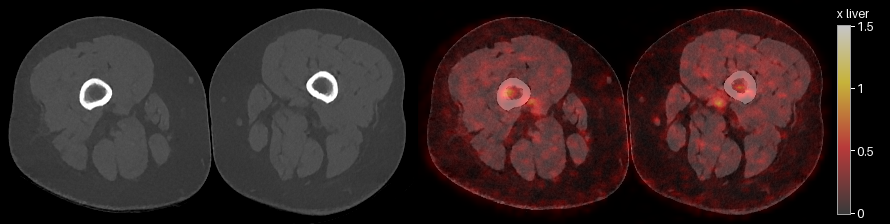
FDG PET/CT, transverse slice (bone window); left: CT; right: fused PET/CT.
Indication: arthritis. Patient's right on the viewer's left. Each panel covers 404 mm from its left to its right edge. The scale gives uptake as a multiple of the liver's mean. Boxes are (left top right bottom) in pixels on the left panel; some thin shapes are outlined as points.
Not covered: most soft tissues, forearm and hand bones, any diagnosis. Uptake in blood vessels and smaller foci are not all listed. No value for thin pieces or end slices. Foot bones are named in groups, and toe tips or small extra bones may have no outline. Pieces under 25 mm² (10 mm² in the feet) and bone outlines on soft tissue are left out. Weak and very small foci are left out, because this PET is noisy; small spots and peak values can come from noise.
The slice passes through the thighs.
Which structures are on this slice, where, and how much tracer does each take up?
The left femur is at (306 69 339 103), mean uptake 0.4 times the liver's. Right femur (78 76 113 109): mean uptake 0.4 times the liver's.